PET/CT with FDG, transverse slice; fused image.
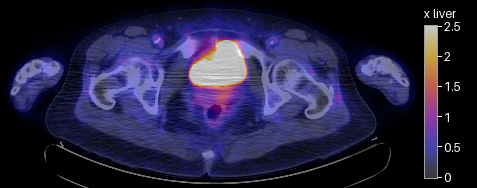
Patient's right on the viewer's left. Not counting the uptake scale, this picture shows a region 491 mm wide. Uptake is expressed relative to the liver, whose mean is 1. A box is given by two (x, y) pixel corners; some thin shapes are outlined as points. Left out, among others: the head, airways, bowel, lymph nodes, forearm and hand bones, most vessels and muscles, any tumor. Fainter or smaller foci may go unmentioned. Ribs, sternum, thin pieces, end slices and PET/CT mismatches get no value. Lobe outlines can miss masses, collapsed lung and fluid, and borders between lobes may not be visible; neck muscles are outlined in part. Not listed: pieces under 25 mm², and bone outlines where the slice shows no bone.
Pelvic level.
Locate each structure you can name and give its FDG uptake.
[{"structure": "urinary bladder", "location": "(191, 42)-(241, 82)", "uptake": "peak above 2.5 times the liver's mean, the top of the scale"}, {"structure": "left femoral artery", "location": "(269, 36)-(277, 44)"}, {"structure": "right femoral artery", "location": "(152, 35)-(159, 42)"}, {"structure": "left femoral vein", "location": "(265, 40)-(270, 46)"}, {"structure": "right femoral vein", "location": "(159, 40)-(163, 46)"}, {"structure": "left gluteus maximus", "location": "(226, 110)-(345, 160)", "uptake": "mean uptake 0.3 times the liver's"}, {"structure": "right gluteus maximus", "location": "outline (83, 105) (104, 113) (146, 122) (182, 137) (188, 142) (190, 154) (186, 158) (180, 157) (93, 127) (80, 117) (79, 111)", "uptake": "mean uptake 0.3 times the liver's"}, {"structure": "left iliopsoas", "location": "(275, 38)-(304, 58)", "uptake": "mean uptake 0.3 times the liver's"}, {"structure": "right iliopsoas", "location": "(127, 37)-(151, 53)", "uptake": "mean uptake 0.3 times the liver's"}, {"structure": "left acetabulum, superior pubic ramus and ischium", "location": "outline (236, 40) (244, 42) (268, 58) (268, 80) (289, 94) (287, 101) (267, 115) (264, 113) (265, 91) (261, 64) (254, 56) (240, 55)", "uptake": "mean uptake 0.4 times the liver's"}, {"structure": "right acetabulum and ischium", "location": "(135, 67)-(163, 114)", "uptake": "mean uptake 0.5 times the liver's"}, {"structure": "right superior pubic ramus", "location": "(178, 38)-(197, 57)"}, {"structure": "coccyx or lowest sacrum", "location": "(202, 150)-(213, 158)"}, {"structure": "left femur", "location": "(272, 59)-(333, 118)", "uptake": "mean uptake 0.3 times the liver's"}, {"structure": "right femur", "location": "(89, 57)-(151, 109)", "uptake": "mean uptake 0.3 times the liver's"}]